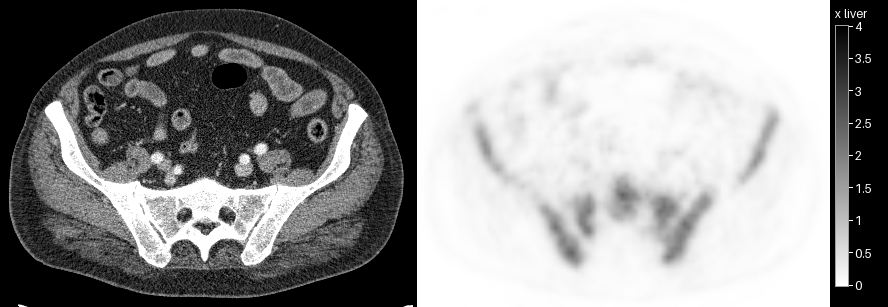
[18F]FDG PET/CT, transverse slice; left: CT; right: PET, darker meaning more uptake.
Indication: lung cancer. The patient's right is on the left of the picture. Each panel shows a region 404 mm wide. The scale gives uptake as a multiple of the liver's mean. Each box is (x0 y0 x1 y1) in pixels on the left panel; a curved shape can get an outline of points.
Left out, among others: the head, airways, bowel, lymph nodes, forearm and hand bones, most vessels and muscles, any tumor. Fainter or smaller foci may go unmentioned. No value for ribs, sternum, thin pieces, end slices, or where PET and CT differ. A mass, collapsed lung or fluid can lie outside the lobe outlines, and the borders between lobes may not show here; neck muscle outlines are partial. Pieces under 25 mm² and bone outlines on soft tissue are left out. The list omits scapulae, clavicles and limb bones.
Pelvic level.
Outlined structures:
- Left iliac artery: (254 144 265 153)
- Right iliac artery: (151 153 162 163)
- Left iliac vein: (236 162 253 175)
- Right iliac vein: (159 159 172 170)
- Left deep back muscles: (211 244 239 269); mean uptake 0.1 times the liver's
- Right deep back muscles: (173 244 198 269); mean uptake 0.1 times the liver's
- Left gluteus maximus: (271 221 359 270); mean uptake 0.1 times the liver's
- Right gluteus maximus: (45 216 141 272); mean uptake 0.1 times the liver's
- Left gluteus medius: outline 367,139 375,142 381,159 369,195 352,209 302,234 283,237 286,222 303,204 347,178 356,167 362,144; mean uptake 0.2 times the liver's
- Right gluteus medius: outline 34,151 39,151 71,184 116,211 124,222 124,232 114,234 46,204 39,197 31,175 29,164; mean uptake 0.2 times the liver's
- Right gluteus minimus: outline 48,125 55,133 62,161 84,181 85,186 65,177 57,169 49,155 45,132; mean uptake 0.2 times the liver's
- Left iliopsoas: outline 340,128 341,140 335,160 321,177 310,183 283,183 259,164 262,154 284,150 289,154 291,171 302,167 315,168 327,155; mean uptake 0.2 times the liver's
- Right iliopsoas: (80 145 149 181); mean uptake 0.2 times the liver's
- Left hip bone: outline 351,104 358,105 367,115 350,145 349,166 290,211 273,239 269,254 259,263 243,263 243,250 271,206 277,188 310,184 333,166; mean uptake 1.4 times the liver's
- Right hip bone: outline 53,102 61,104 79,152 94,173 116,184 135,182 133,198 169,251 169,260 164,266 154,266 139,254 136,239 113,202 63,161 59,134 45,113 45,108; mean uptake 1.2 times the liver's
- Sacrum: (134 178 275 260); mean uptake 1.3 times the liver's